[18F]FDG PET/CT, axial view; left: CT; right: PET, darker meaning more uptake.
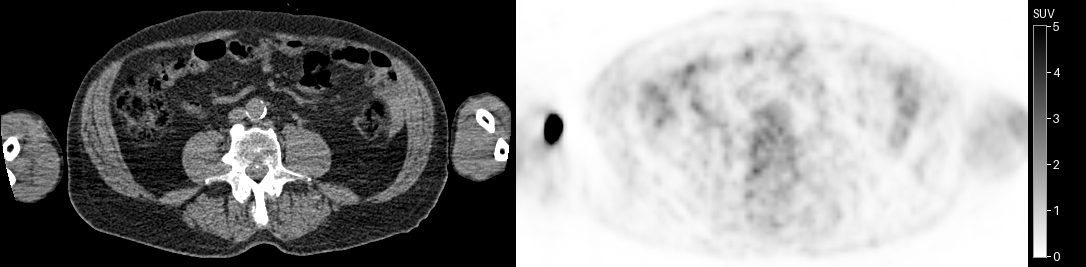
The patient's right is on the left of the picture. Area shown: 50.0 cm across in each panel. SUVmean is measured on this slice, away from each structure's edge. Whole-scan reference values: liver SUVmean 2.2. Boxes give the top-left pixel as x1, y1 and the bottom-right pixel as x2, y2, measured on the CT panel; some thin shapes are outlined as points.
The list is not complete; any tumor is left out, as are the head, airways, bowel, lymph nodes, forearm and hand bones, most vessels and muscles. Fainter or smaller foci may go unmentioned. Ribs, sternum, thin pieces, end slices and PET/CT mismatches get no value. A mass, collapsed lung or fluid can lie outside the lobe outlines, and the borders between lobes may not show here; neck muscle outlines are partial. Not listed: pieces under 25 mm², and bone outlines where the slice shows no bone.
The slice passes through the abdomen.
Outlined structures:
- Aorta: x1=244 y1=98 x2=265 y2=120; SUVmean about 1.7, below the liver
- Inferior vena cava: x1=229 y1=107 x2=245 y2=120
- Left deep back muscles: x1=269 y1=189 x2=327 y2=237; SUVmean about 0.7
- Right deep back muscles: x1=186 y1=193 x2=253 y2=238; SUVmean about 0.7
- Left psoas: x1=284 y1=126 x2=328 y2=175; SUVmean about 0.7
- Right psoas: x1=184 y1=132 x2=220 y2=180; SUVmean about 0.8
- Vertebrae (parts of two levels): outline 234,126 246,130 273,130 279,144 280,165 310,179 284,181 279,194 275,192 274,184 266,181 262,189 267,213 265,223 257,222 257,201 247,181 240,187 240,200 227,180 206,183 206,179 225,175 232,169 232,164 223,158 231,151 and x1=264 y1=182 x2=273 y2=194 and x1=241 y1=184 x2=250 y2=202; SUVmean about 1.9
There is a focus of increased uptake at the level of the abdomen, 21 cm right of the midline (peak over SUV 5, where the scale ends), at x1=28 y1=114 x2=46 y2=144.